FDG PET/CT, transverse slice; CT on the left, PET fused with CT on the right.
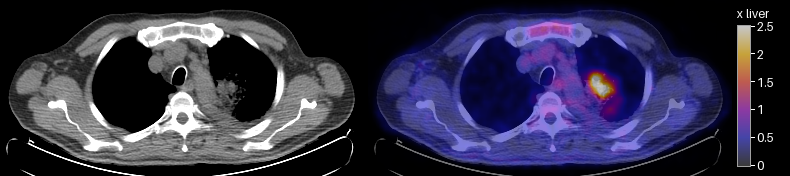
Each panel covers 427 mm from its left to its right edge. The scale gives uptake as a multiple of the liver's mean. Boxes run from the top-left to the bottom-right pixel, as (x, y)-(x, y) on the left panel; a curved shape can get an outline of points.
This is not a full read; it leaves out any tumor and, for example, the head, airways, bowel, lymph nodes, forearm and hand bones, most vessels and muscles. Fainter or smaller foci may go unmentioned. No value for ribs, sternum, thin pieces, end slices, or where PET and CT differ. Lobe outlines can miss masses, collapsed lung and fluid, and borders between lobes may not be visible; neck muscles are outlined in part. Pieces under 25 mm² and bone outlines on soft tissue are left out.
The slice passes through the chest.
Left upper lobe (210, 36)-(275, 117): mean uptake 0.3 times the liver's. Right upper lobe (93, 40)-(172, 130): mean uptake 0.3 times the liver's. Aorta at (195, 71)-(213, 98). The left deep back muscles are at (188, 130)-(214, 149), mean uptake 0.5 times the liver's. The right deep back muscles are at (153, 131)-(180, 150), mean uptake 0.4 times the liver's. Left scapula at outline (302, 99) (305, 99) (308, 102) (315, 102) (315, 106) (312, 108) (304, 107) (300, 111) (299, 116) (293, 122) (277, 131) (269, 141) (271, 145) (270, 147) (244, 148) (248, 142) (261, 142) (265, 140) (275, 131) (294, 119) (299, 112). Right scapula at outline (59, 99) (65, 102) (70, 120) (83, 132) (97, 140) (118, 141) (121, 148) (115, 145) (101, 145) (94, 150) (87, 149) (85, 147) (88, 144) (87, 137) (68, 120) (65, 112) (59, 107) (49, 106) (50, 101). Sternum at (156, 22)-(204, 41). Vertebrae (parts of two levels): (172, 93)-(190, 103) and outline (190, 101) (193, 119) (206, 127) (194, 127) (184, 136) (170, 128) (157, 132) (159, 126) (172, 118) (172, 106) (182, 106) and (182, 146)-(186, 150). Right ribs at (96, 38)-(115, 64) and (91, 104)-(107, 127) and outline (168, 106) (168, 117) (161, 121) (153, 131) (139, 139) (126, 140) (127, 136) (140, 132) (154, 124) (164, 114). Left ribs: (215, 28)-(223, 37) and (242, 35)-(257, 48) and (275, 71)-(283, 103) and (195, 108)-(201, 116) and (239, 120)-(269, 137).
A focus of increased uptake lies in the left lung field, in or next to the left upper lobe, at (220, 72)-(246, 98); peak over 2.5 x liver, where the scale ends.